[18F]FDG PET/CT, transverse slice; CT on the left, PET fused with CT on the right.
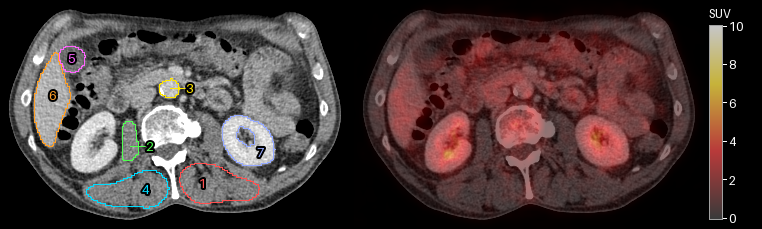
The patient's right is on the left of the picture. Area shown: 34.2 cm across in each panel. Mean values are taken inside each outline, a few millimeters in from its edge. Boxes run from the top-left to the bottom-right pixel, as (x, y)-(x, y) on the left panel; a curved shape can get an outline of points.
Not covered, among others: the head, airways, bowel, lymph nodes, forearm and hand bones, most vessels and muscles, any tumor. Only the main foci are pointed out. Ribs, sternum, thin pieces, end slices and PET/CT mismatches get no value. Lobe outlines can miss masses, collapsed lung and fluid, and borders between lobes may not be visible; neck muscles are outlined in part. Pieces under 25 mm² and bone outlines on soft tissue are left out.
The slice passes through the abdomen.
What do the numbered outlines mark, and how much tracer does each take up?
1: left deep back muscles, SUVmean 0.6
2: right psoas, SUVmean 0.6
3: aorta, SUVmean 2.0
4: right deep back muscles, SUVmean 0.6
5: gallbladder, SUVmean 1.0
6: liver, SUVmean 1.9
7: left kidney, SUVmean 2.7
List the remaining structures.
Right kidney: (71, 112)-(116, 172); SUVmean 2.9
Pancreas: (123, 69)-(167, 88); SUVmean 2.1
Inferior vena cava: (131, 87)-(155, 106); SUVmean 2.0
Left psoas: (202, 115)-(221, 154); SUVmean 0.7
Vertebra: (142, 106)-(191, 146) and outline (183, 150) (186, 152) (184, 160) (173, 167) (173, 177) (178, 193) (178, 197) (173, 197) (170, 175) (164, 166) (154, 163) (153, 156) (169, 161); SUVmean 2.5
Right ribs: (22, 90)-(30, 105) and (28, 135)-(35, 149)
Left ribs: (315, 69)-(321, 79) and (320, 101)-(327, 114) and (307, 146)-(315, 159)
On PET there is increased uptake at (236, 131)-(249, 149), in or next to the left kidney (peak SUV 5.2 in this picture). On PET there is increased uptake at (89, 148)-(102, 159) and (98, 131)-(105, 148), in or next to the right kidney (brightest of these: peak SUV 5.6 in this picture).